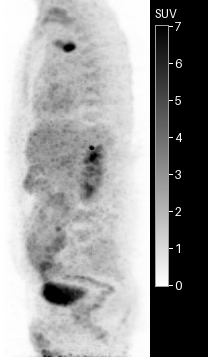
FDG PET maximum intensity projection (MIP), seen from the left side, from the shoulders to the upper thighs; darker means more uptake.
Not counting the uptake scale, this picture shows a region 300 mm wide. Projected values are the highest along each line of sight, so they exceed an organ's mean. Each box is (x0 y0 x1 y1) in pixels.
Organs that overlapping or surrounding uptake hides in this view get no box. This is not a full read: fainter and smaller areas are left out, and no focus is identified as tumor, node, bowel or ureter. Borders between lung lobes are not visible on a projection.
[{"structure": "heart", "location": "(27 71 80 131)", "uptake": "peak SUV 3.7 in this picture"}, {"structure": "urinary bladder", "location": "(40 280 88 311)", "uptake": "peak over SUV 7, where the scale ends"}, {"structure": "kidney region", "location": "(70 142 108 206)", "uptake": "peak over SUV 7, where the scale ends"}]
A focus of increased uptake lies at the level of the chest, at (54 40 76 53); peak over SUV 7, where the scale ends. There is a focus of increased uptake at the level of the abdomen (peak over SUV 7, where the scale ends), at (88 145 94 150). A focus of increased uptake lies at the level of the region below the hip bones, at (41 349 53 356); peak SUV 6.3 in this picture. Focal uptake at the level of the lower neck or upper chest, at (48 7 66 15): peak SUV 3.9 in this picture. Focal uptake at the level of the lower neck or upper chest, at (43 16 49 23): peak SUV 3.5 in this picture. There is a focus of increased uptake at the level of the lower neck or upper chest (peak SUV 3.3 in this picture), at (50 17 72 24).
Further areas of uptake project over the abdomen or pelvis at (38 260 53 273) and (55 238 62 246); highest among them: peak SUV 5.3 in this picture.